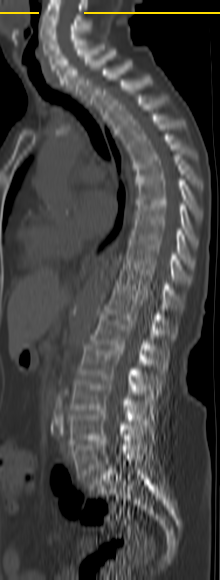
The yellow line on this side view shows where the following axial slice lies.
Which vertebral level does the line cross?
The line runs through the body of C2.
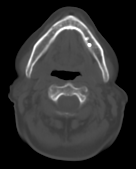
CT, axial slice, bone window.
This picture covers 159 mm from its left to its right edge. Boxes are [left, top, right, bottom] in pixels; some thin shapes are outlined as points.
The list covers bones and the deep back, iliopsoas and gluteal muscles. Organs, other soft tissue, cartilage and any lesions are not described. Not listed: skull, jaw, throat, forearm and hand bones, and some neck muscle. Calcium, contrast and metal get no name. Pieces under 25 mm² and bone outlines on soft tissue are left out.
C2 vertebra: [48, 83, 88, 103].